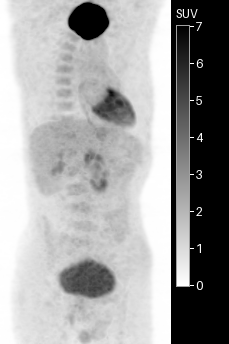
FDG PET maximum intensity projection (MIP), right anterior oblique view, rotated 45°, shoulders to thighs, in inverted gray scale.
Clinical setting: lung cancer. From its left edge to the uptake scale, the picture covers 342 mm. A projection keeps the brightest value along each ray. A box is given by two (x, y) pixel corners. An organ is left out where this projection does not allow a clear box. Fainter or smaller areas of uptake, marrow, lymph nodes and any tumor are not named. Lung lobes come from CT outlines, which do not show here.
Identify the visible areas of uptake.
Organs that stand out:
Heart: (77, 74)-(140, 129); peak SUV 6.8 in this picture
Liver: (28, 116)-(130, 197); projected value about SUV 2.0
Left kidney: (76, 139)-(114, 197); peak SUV 4.6 in this picture
Urinary bladder: (57, 260)-(117, 300); peak SUV 5.4 in this picture
An area of increased uptake lies at the levels from the lower neck down to the chest, near the midline, covering (66, 0)-(111, 42); peak above SUV 7, the top of the scale.